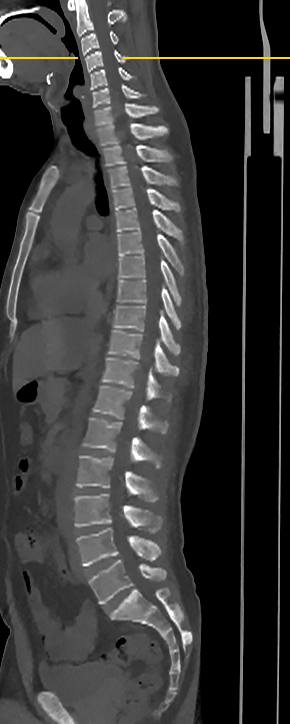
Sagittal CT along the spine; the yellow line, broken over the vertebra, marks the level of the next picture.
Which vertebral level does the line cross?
Level: C4.
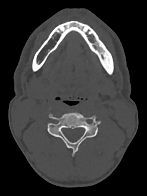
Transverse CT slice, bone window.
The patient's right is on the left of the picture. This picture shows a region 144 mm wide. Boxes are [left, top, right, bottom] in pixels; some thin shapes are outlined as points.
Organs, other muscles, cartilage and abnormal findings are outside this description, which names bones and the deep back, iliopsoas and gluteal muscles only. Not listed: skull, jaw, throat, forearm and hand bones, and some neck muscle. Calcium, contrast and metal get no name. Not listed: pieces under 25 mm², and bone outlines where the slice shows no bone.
The C4 vertebra is at [45, 112, 101, 157].